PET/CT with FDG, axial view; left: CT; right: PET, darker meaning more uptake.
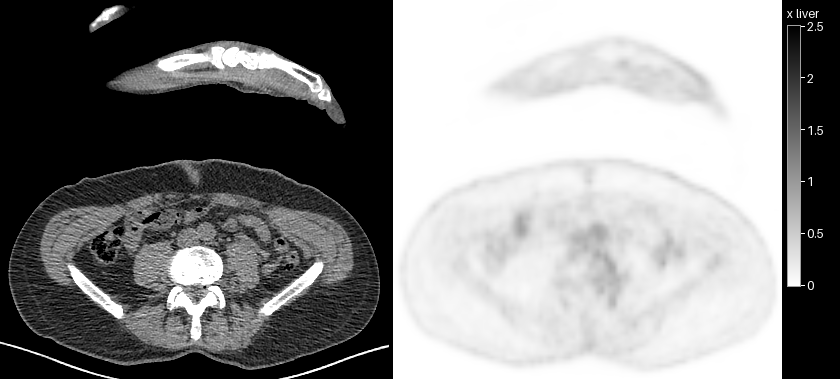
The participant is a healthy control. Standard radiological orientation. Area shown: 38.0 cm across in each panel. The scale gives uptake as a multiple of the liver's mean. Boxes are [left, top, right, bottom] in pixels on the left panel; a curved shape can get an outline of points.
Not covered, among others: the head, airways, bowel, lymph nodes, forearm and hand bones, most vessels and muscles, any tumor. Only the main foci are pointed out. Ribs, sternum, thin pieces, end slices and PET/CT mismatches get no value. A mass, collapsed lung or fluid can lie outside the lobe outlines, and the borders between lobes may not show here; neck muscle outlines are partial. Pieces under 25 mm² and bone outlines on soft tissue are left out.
Level of the iliac crests.
Outlined structures:
- Aorta: [199, 222, 215, 238]
- Inferior vena cava: [181, 230, 195, 244]
- Left deep back muscles: [204, 308, 259, 348]; mean uptake 0.3 times the liver's
- Right deep back muscles: [131, 306, 188, 347]; mean uptake 0.2 times the liver's
- Left psoas: [227, 242, 257, 285]; mean uptake 0.2 times the liver's
- Right psoas: [134, 243, 171, 285]; mean uptake 0.2 times the liver's
- Left ilium: outline 317,260 322,260 322,270 310,284 270,315 260,315 258,311 264,303 299,279; mean uptake 0.3 times the liver's
- Right ilium: outline 67,262 73,263 90,282 119,305 125,318 117,318 87,295 70,276; mean uptake 0.3 times the liver's
- Vertebrae (parts of two levels): [172, 246, 222, 284] and [167, 286, 180, 308] and [209, 286, 225, 307] and outline 181,293 188,297 192,306 199,305 209,293 216,297 216,304 207,305 199,316 200,335 197,338 191,333 194,314 187,312 182,305 174,305; mean uptake 0.6 times the liver's